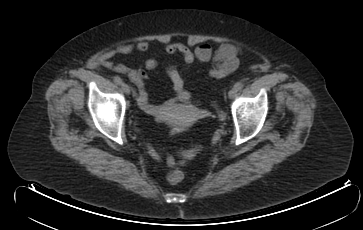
Axial CT, soft-tissue window.
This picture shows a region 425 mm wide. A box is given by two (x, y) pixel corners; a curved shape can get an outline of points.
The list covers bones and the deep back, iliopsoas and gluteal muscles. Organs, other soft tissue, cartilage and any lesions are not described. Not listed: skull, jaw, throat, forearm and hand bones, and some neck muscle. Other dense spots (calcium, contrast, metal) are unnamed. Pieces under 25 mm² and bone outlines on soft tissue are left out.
Pelvic level.
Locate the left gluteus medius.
At (267, 95)-(310, 145).
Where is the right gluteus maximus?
Outline (60, 142) (87, 145) (127, 162) (153, 186) (155, 196) (150, 198) (138, 194) (95, 174) (62, 152) (58, 146).
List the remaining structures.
Left gluteus minimus: outline (278, 89) (285, 93) (282, 116) (265, 135) (259, 137) (272, 111) (274, 95)
Right iliopsoas: (80, 72)-(120, 93)
Right ilium and acetabulum: (88, 83)-(125, 143)
Left iliopsoas: (240, 74)-(278, 96)
Left ilium and acetabulum: (232, 89)-(266, 144)
Right gluteus minimus: (70, 87)-(96, 130)
Right gluteus medius: (49, 94)-(82, 142)
Coccyx or lowest sacrum: (165, 194)-(184, 201)
Left gluteus maximus: (198, 146)-(297, 195)